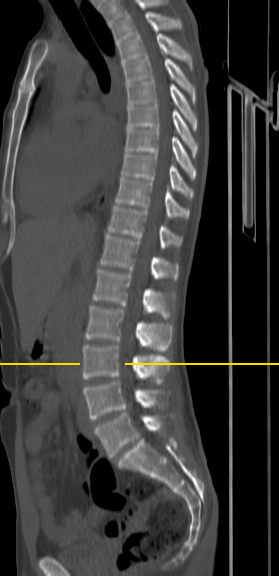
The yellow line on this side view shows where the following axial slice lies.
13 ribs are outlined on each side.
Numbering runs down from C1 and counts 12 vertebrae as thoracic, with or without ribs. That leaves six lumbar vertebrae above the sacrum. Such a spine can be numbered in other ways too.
The slice is at L4.
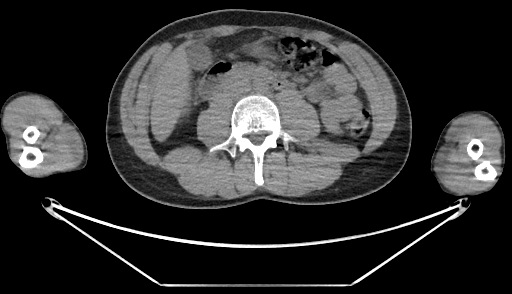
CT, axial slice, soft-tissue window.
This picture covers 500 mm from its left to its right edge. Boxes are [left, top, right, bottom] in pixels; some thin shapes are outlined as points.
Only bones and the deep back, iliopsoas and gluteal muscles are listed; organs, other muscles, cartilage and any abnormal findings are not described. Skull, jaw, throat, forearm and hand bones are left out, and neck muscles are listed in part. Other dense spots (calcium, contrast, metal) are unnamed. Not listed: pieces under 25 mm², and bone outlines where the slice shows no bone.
Labeled structures:
- L4: outline 249,96 267,98 276,108 280,128 294,138 284,145 278,137 275,146 265,149 261,160 261,184 255,180 254,153 249,148 237,149 234,156 225,149 211,150 229,138 234,108
- Left paraspinal muscles: [265, 147, 336, 193]
- Right paraspinal muscles: [182, 155, 253, 196]
- Left psoas muscle: [277, 90, 317, 135]
- Right psoas muscle: [197, 97, 231, 142]